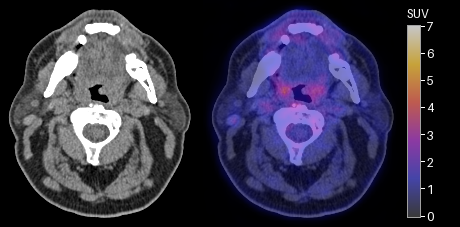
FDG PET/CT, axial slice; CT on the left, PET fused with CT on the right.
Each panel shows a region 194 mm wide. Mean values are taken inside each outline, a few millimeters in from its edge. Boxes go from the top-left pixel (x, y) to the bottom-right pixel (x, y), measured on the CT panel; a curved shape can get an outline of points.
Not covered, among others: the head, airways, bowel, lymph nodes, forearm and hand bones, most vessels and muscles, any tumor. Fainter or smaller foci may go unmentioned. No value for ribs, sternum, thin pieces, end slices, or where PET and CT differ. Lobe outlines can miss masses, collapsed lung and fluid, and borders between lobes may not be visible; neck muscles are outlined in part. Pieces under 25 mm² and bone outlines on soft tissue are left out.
Level of the upper cervical spine.
Cervical vertebra, (72, 107) to (120, 164), mean SUV 1.9.